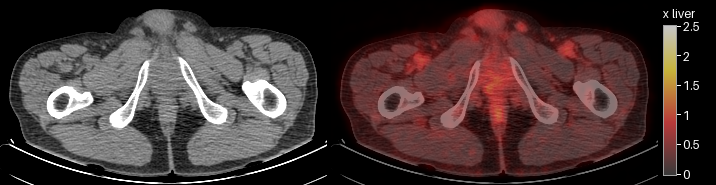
PET/CT with FDG, axial view; left: CT; right: fused PET/CT.
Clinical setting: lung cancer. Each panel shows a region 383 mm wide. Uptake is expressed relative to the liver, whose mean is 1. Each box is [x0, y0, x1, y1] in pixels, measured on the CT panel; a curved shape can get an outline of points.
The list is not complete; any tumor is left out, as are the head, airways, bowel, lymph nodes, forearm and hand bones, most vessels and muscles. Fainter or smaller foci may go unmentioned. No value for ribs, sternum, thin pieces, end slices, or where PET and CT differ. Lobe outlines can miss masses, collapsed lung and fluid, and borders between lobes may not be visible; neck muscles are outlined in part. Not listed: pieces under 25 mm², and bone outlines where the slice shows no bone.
The slice passes through the pelvis.
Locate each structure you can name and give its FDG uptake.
On this slice:
Left gluteus maximus: [189, 121, 279, 163]; mean uptake 0.3 times the liver's
Right gluteus maximus: [51, 126, 149, 163]; mean uptake 0.3 times the liver's
Left iliopsoas: [248, 65, 265, 78]
Left inferior pubic (ischiopubic) ramus and ischium: outline 177,57 186,62 206,97 226,110 223,122 212,123 204,116 182,74; mean uptake 0.3 times the liver's
Right inferior pubic (ischiopubic) ramus and ischium: outline 146,61 147,76 138,93 133,115 126,125 116,128 112,126 110,116 129,99 140,69; mean uptake 0.4 times the liver's
Left femur: [243, 79, 286, 118]; mean uptake 0.2 times the liver's
Right femur: [47, 86, 92, 118]; mean uptake 0.2 times the liver's